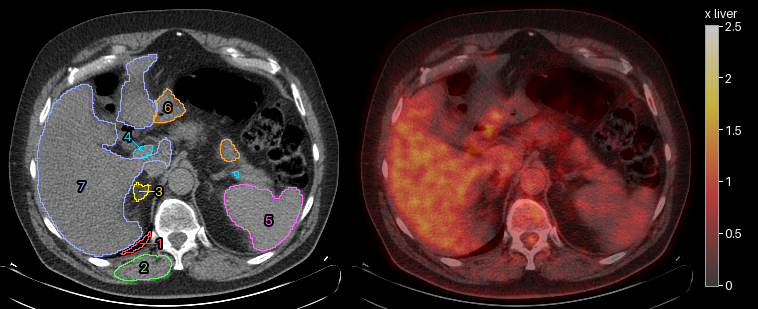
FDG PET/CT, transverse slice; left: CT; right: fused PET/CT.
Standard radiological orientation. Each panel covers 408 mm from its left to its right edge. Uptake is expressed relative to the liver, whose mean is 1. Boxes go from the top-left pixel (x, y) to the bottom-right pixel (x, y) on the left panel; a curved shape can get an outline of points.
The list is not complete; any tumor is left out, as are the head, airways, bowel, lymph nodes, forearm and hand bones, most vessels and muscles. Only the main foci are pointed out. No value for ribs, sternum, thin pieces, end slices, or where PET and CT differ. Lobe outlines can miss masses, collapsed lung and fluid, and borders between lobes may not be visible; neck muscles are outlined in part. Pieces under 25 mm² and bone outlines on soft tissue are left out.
Abdominal level.
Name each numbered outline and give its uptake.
1: right lower lobe
2: right deep back muscles, mean uptake 0.4 times the liver's
3: right adrenal gland
4: portal and splenic vein
5: spleen, mean uptake 0.5 times the liver's
6: stomach, mean uptake 0.5 times the liver's
7: liver, mean uptake on this slice 1.0 times the whole liver's mean
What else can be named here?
Left adrenal gland: (208, 182) to (214, 190)
Pancreas: (238, 157) to (269, 188) and (172, 121) to (201, 139); mean uptake 0.6 times the liver's
Aorta: (168, 168) to (193, 194); mean uptake 0.9 times the liver's
Inferior vena cava: (143, 161) to (165, 176); mean uptake 1.0 times the liver's
Left deep back muscles: (184, 252) to (238, 278); mean uptake 0.3 times the liver's
Vertebrae (parts of two levels): (156, 199) to (198, 254) and (165, 247) to (188, 269); mean uptake 0.8 times the liver's
Right ribs: (40, 99) to (49, 122) and (30, 160) to (34, 177) and (44, 218) to (59, 236) and (151, 230) to (158, 242) and (88, 258) to (108, 265)
Left ribs: (295, 98) to (303, 114) and (314, 144) to (319, 159) and (302, 198) to (312, 217) and (198, 227) to (210, 246) and (247, 253) to (271, 263)